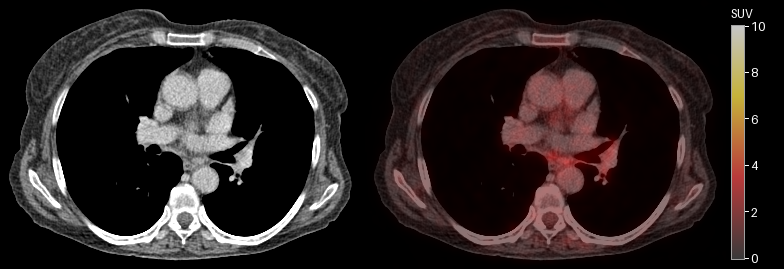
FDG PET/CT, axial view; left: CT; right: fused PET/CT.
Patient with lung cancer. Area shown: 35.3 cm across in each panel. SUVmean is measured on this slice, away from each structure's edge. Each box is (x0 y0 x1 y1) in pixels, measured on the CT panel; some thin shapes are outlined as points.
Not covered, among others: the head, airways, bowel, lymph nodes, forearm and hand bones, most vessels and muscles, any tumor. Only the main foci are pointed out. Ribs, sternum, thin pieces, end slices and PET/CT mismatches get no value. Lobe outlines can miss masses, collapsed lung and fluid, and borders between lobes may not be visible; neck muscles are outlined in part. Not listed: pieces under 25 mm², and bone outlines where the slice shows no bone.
Thoracic level.
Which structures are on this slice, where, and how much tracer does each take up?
On this slice:
Left lower lobe: (203 156 309 235); SUVmean 0.3
Right lower lobe: (61 149 182 235); SUVmean 0.3
Right middle lobe: (81 114 106 138)
Left upper lobe: (210 48 313 161); SUVmean 0.3
Right upper lobe: (56 46 191 161); SUVmean 0.3
Aorta: (163 74 197 107) and (192 166 219 193); SUVmean 1.5
Main pulmonary artery: (198 69 228 107); SUVmean 1.3
Pulmonary artery: (141 125 177 144) and (238 149 252 168); SUVmean 1.6
Left deep back muscles: (189 234 219 250); SUVmean 1.3
Right deep back muscles: (153 234 179 250); SUVmean 0.9
Left scapula: (312 184 336 208)
Right scapula: (29 171 58 206)
Sternum: (167 33 204 44)
Vertebrae (parts of two levels): (171 187 198 206) and (168 211 180 227) and (190 211 200 229) and (173 228 195 243)
Right ribs: (52 91 66 124) and (53 159 65 195) and outline 166,207 169,218 149,241 115,244 98,235 89,225 115,236 136,236 152,227
Left ribs: (255 48 276 59) and (304 88 317 110) and (312 137 319 167) and outline 300,196 303,196 302,201 286,224 257,244 219,241 199,218 203,207 210,221 223,232 238,237 257,236 279,223
A focus of increased uptake lies in the chest, near the midline, next to the aorta, at (183 153 209 163); peak SUV 3.3 in this picture.